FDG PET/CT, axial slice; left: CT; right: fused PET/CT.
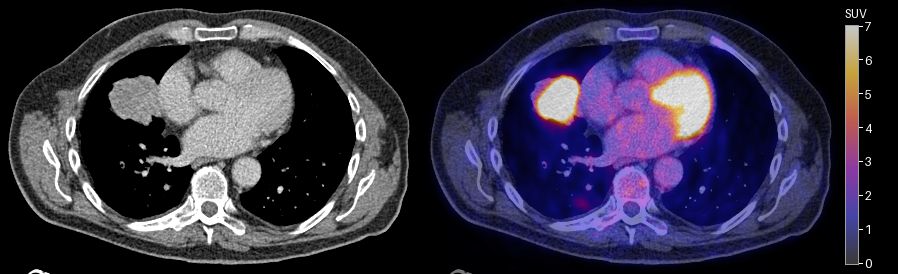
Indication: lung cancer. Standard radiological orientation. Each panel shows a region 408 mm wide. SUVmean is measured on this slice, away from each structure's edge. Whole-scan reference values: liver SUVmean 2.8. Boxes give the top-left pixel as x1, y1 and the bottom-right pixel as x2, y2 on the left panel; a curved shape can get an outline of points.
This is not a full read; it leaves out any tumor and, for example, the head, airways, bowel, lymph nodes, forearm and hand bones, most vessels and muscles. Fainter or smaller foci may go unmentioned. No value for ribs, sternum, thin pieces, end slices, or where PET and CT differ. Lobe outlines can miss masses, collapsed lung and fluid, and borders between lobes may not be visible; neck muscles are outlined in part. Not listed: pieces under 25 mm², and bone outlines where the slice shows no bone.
Thoracic level.
Left lower lobe, x1=240 y1=129 x2=355 y2=225, SUVmean 0.9, well below the liver. Right lower lobe x1=82 y1=125 x2=192 y2=218: SUVmean 1.0, well below the liver. The right middle lobe is at outline 162,46 187,46 187,50 161,74 157,70 136,68 115,76 105,90 102,102 114,120 125,128 96,124 80,130 91,94 102,79 105,83 113,78 119,65 110,69 134,52 and x1=137 y1=124 x2=162 y2=134, SUVmean 0.7, well below the liver. Left upper lobe, x1=277 y1=48 x2=353 y2=144, SUVmean 0.5, well below the liver. The right upper lobe is at x1=103 y1=65 x2=118 y2=82. Myocardium outline 260,66 286,69 295,85 295,102 286,125 264,138 257,136 256,132 277,118 285,101 285,89 280,79 267,74 247,93 227,90 228,85: SUVmean 6.3, well above the liver. Left atrium x1=185 y1=112 x2=255 y2=156: SUVmean 2.6, similar to the liver. Right atrium, x1=156 y1=65 x2=196 y2=124, SUVmean 2.1, below the liver. Left ventricle, x1=219 y1=75 x2=284 y2=131, above SUV 7, the top of the scale. The right ventricle is at x1=197 y1=48 x2=262 y2=85, SUVmean 2.1, below the liver. Aorta x1=231 y1=157 x2=261 y2=187 and x1=194 y1=83 x2=219 y2=108: SUVmean 2.2, below the liver. Left deep back muscles, x1=214 y1=226 x2=262 y2=247, SUVmean 1.0. Right deep back muscles, x1=162 y1=225 x2=204 y2=244, SUVmean 1.3. Left scapula: x1=337 y1=171 x2=374 y2=219. The right scapula is at outline 46,141 59,162 58,187 70,198 69,200 56,188 56,169 43,151 43,145. The sternum is at x1=195 y1=25 x2=237 y2=40. The vertebrae (parts of two levels) are at outline 203,168 216,169 226,180 227,198 222,211 244,225 241,235 222,222 210,224 199,218 178,230 174,228 180,217 196,207 193,177 and x1=203 y1=226 x2=212 y2=241, SUVmean 2.5. The right ribs are at x1=79 y1=66 x2=104 y2=99 and x1=66 y1=119 x2=75 y2=139 and x1=70 y1=149 x2=79 y2=173 and x1=83 y1=183 x2=104 y2=211 and outline 189,196 192,207 172,226 153,230 131,227 131,223 150,222 178,210. Left ribs: x1=291 y1=38 x2=335 y2=73 and x1=348 y1=92 x2=358 y2=113 and x1=356 y1=120 x2=364 y2=141 and x1=348 y1=154 x2=358 y2=182 and x1=226 y1=200 x2=235 y2=213 and outline 330,203 332,203 332,207 323,218 306,230 290,233.
Focal uptake in the chest, right of the midline, next to the right middle lobe, at x1=113 y1=75 x2=152 y2=125: peak above SUV 7, the top of the scale.